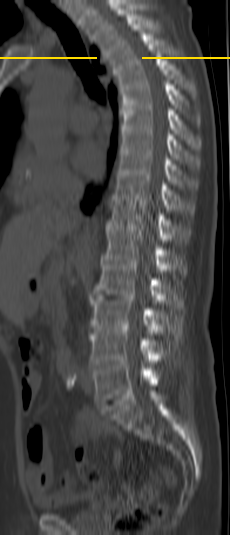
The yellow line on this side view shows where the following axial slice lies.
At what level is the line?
The slice is at T5.
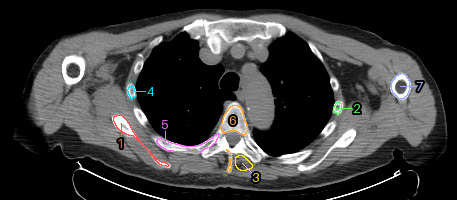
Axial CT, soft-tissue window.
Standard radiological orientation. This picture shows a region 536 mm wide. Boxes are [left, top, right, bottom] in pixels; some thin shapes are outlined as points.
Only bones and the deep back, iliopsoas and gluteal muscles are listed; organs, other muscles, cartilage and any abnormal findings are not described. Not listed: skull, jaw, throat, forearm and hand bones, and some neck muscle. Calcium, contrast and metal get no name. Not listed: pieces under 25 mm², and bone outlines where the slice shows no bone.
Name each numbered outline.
1: right scapula
2: left 4th rib
3: left deep back muscles
4: right 4th rib
5: right 6th rib
6: T5 vertebra
7: left humerus
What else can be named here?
Part of T6: outline 222,138 230,149 242,140 244,145 257,156 258,161 253,161 242,152 231,152 227,148 208,156 202,155 216,146
Left 2nd rib: [309, 44, 322, 61]
Left 3rd rib: [330, 78, 337, 90]
Left 5th rib: [322, 123, 333, 136]
Left 6th rib: [278, 151, 310, 163] and [246, 134, 265, 156]
Right 2nd rib: [150, 38, 160, 46]
Right 3rd rib: [134, 62, 142, 73]
Right 5th rib: [135, 109, 146, 124]
Sternum: [209, 19, 269, 42]
Right clavicle: [207, 35, 222, 52]
Right humerus: [62, 55, 84, 83]
Left scapula: outline 349,129 353,129 355,134 348,144 334,147 318,164 309,169 299,168 300,164 309,166 316,163
Right deep back muscles: [203, 152, 225, 168]